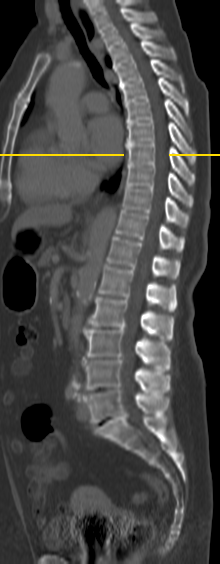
The yellow line on this side view shows where the following axial slice lies.
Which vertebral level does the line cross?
The line crosses the T8 vertebral body.
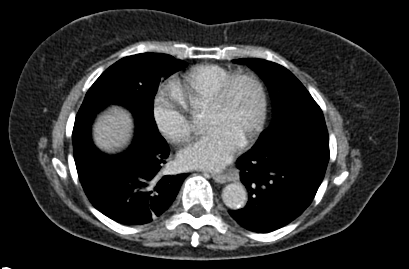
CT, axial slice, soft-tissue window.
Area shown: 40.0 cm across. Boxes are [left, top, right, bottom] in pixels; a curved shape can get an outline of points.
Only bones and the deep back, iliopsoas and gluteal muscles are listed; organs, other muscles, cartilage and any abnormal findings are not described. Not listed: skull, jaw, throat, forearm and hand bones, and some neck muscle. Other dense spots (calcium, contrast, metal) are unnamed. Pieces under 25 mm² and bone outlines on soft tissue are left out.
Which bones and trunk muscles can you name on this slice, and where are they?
The part of T7 is at [191, 231, 198, 246]. T8 vertebra at [183, 177, 211, 210] and [166, 213, 227, 232]. The left 4th rib is at [266, 53, 287, 67]. Left 5th rib at [309, 87, 325, 110]. Left 6th rib at [329, 134, 335, 161]. The left 7th rib is at [314, 180, 325, 204]. Left 8th rib: outline 291,225 295,225 293,229 275,240 256,240 248,235 268,234. Right 4th rib at [120, 45, 145, 56]. Right 5th rib: [83, 68, 101, 90]. Right 6th rib: [66, 113, 74, 136]. The right 7th rib is at [69, 156, 78, 184]. Right 8th rib at outline 92,210 98,211 123,227 139,230 130,233 117,232 103,223. Sternum at [188, 47, 220, 57]. Left scapula at [335, 172, 346, 183]. Right scapula at [53, 159, 65, 177]. Left deep back muscles: [200, 227, 241, 246]. Right deep back muscles: [149, 225, 190, 241].